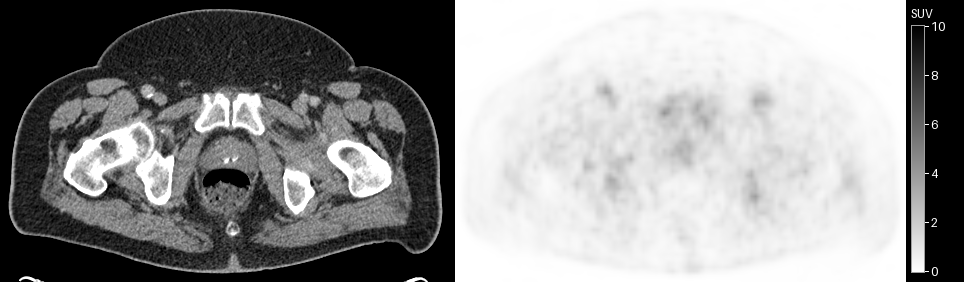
[18F]FDG PET/CT, axial view; left: CT; right: PET, darker meaning more uptake.
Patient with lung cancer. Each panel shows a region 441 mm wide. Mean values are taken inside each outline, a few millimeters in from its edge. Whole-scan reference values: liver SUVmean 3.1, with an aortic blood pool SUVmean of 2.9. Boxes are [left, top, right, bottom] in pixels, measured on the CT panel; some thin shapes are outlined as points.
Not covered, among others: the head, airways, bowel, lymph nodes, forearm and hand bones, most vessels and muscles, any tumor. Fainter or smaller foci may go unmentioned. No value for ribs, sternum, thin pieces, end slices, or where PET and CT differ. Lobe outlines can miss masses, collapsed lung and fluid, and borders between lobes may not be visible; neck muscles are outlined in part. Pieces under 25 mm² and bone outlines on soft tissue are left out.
Pelvic level.
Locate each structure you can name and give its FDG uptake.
Left femoral artery: [311, 98, 315, 103]. Right femoral artery: [142, 86, 153, 97]. Left femoral vein at [293, 99, 306, 111]. Right femoral vein: [153, 92, 166, 105]. The left gluteus maximus is at [258, 195, 404, 246], SUVmean 0.7. The right gluteus maximus is at [53, 192, 207, 251], SUVmean 0.7. The left iliopsoas is at [324, 104, 352, 135], SUVmean 0.7. The right iliopsoas is at [105, 90, 138, 120], SUVmean 0.9. Left pubic bone, [233, 93, 263, 135], SUVmean 2.6. Left ischium, [284, 169, 314, 214], SUVmean 2.2. Right ischium, [136, 155, 173, 205], SUVmean 2.0. The right pubic bone is at [194, 93, 229, 132], SUVmean 2.4. The coccyx or lowest sacrum is at [227, 223, 237, 234]. Left femur [326, 140, 391, 196]: SUVmean 0.9. Right femur, [64, 121, 153, 195], SUVmean 0.9.